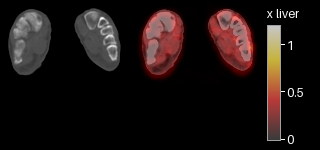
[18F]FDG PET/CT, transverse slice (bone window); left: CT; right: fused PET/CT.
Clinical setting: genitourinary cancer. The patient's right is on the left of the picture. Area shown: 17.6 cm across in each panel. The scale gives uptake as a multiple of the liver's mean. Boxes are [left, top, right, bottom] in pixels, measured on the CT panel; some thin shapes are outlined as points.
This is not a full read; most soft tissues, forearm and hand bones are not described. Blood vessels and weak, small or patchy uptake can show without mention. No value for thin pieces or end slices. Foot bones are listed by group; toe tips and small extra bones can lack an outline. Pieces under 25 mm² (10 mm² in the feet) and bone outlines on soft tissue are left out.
The slice passes through the ankles or feet.
| Structure | Location | Uptake |
|---|---|---|
| left metatarsal bones | [84, 11, 116, 60] | mean uptake 0.2 times the liver's |
| right tarsal and metatarsal bones | [14, 12, 41, 63] | - |